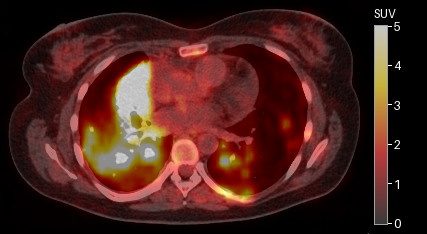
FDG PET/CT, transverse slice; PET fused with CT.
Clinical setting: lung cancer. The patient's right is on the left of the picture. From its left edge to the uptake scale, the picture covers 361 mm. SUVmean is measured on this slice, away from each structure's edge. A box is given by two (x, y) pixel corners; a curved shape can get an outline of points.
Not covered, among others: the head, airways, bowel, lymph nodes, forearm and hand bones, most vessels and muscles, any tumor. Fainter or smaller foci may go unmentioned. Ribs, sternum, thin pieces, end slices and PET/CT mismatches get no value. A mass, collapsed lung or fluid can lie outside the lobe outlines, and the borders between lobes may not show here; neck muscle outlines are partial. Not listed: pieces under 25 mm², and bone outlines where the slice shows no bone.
The slice passes through the chest.
Lower lobe of the left lung, (207, 116)-(305, 193), mean SUV 1.0. The lower lobe of the right lung is at (89, 164)-(157, 190) and outline (110, 108) (113, 113) (112, 124) (109, 125) (108, 131) (101, 133) (88, 123) (83, 129) (81, 147) (80, 119) (87, 123) (100, 122) and (161, 136)-(171, 167). Middle lobe of the right lung at outline (132, 56) (146, 58) (131, 66) (117, 79) (112, 89) (110, 104) (106, 93) (107, 76) (121, 59). Upper lobe of the left lung, (226, 45)-(306, 124), mean SUV 0.8. Upper lobe of the right lung at (80, 60)-(119, 122) and (126, 53)-(143, 56). Heart muscle, (223, 77)-(257, 108), mean SUV 0.9. Left atrium, (161, 102)-(217, 130), mean SUV 1.3. Right atrium at (152, 69)-(162, 85). Right ventricle, (195, 56)-(226, 82), mean SUV 1.2. Aorta (164, 71)-(197, 99) and (198, 133)-(217, 155): mean SUV 1.3. Left paraspinal muscles, (189, 186)-(220, 205), mean SUV 1.5. Right paraspinal muscles (152, 185)-(180, 205): mean SUV 1.1. Left scapula at (307, 140)-(327, 166). Right scapula at (46, 144)-(76, 178). Sternum: (179, 44)-(206, 56). Vertebrae (parts of two levels) at (189, 143)-(197, 162) and (172, 166)-(180, 179) and (190, 173)-(199, 179) and (173, 179)-(200, 195). Right ribs at (95, 57)-(112, 73) and (78, 85)-(86, 99) and (70, 116)-(77, 132) and (75, 143)-(83, 165) and outline (169, 164) (172, 171) (160, 187) (140, 198) (117, 201) (101, 192) (96, 185) (112, 193) (134, 194) (153, 183). Left ribs at (266, 46)-(289, 61) and (303, 83)-(309, 101) and (304, 122)-(311, 141) and (284, 156)-(299, 179) and (198, 164)-(246, 201).
An area of increased uptake lies in the right lung field, in or next to the lower lobe of the right lung, covering (83, 62)-(162, 175); peak above the display maximum of SUV 5. Focal uptake in the left lung field, in or next to the lower lobe of the left lung, at (219, 154)-(237, 167): peak above the display maximum of SUV 5. Focal uptake in the chest, left of the midline, next to the lower lobe of the left lung and a left rib, at (220, 187)-(232, 196): SUV up to 4.7 here. There is a focus of increased uptake in the chest, left of the midline, next to the lower lobe of the left lung and a left rib (SUV up to 3.7 here), at (240, 191)-(249, 198).